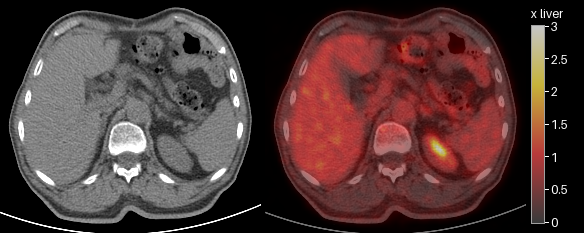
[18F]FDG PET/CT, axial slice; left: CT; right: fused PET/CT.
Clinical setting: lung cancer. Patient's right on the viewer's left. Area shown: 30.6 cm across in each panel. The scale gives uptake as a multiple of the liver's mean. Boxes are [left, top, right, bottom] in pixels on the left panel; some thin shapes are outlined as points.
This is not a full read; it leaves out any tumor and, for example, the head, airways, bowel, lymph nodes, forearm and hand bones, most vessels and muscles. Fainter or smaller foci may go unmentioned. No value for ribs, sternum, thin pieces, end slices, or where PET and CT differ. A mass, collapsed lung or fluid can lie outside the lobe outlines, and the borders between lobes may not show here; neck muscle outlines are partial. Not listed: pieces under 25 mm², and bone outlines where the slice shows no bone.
Abdomen.
[{"structure": "left adrenal gland", "location": "[155, 107, 166, 117]"}, {"structure": "right adrenal gland", "location": "[100, 112, 110, 135]"}, {"structure": "left kidney", "location": "[158, 136, 190, 170]", "uptake": "mean uptake 1.5 times the liver's"}, {"structure": "liver", "location": "[25, 34, 120, 181]", "uptake": "here 1.0 times the whole liver's mean"}, {"structure": "pancreas", "location": "[117, 65, 142, 79] and [164, 100, 174, 110] and [150, 81, 160, 93]"}, {"structure": "spleen", "location": "[184, 98, 234, 170]", "uptake": "mean uptake 0.8 times the liver's"}, {"structure": "aorta", "location": "[126, 99, 148, 121]", "uptake": "mean uptake 0.9 times the liver's"}, {"structure": "inferior vena cava", "location": "[102, 102, 116, 112]"}, {"structure": "portal and splenic vein", "location": "[109, 83, 124, 97] and [138, 75, 151, 87] and [95, 95, 107, 102]"}, {"structure": "left deep back muscles", "location": "[132, 175, 194, 205]", "uptake": "mean uptake 0.3 times the liver's"}, {"structure": "right deep back muscles", "location": "[69, 176, 123, 207]", "uptake": "mean uptake 0.4 times the liver's"}, {"structure": "vertebrae (parts of two levels)", "location": "[109, 122, 144, 154] and [113, 164, 116, 170] and [117, 168, 137, 181]", "uptake": "mean uptake 0.8 times the liver's"}, {"structure": "right ribs", "location": "[34, 60, 42, 75] and [25, 91, 30, 103] and [19, 121, 23, 139] and [36, 171, 52, 184] and [83, 175, 97, 183]"}, {"structure": "left ribs", "location": "[220, 48, 224, 52] and [230, 69, 236, 81] and [234, 96, 238, 106] and [237, 123, 242, 137] and [212, 169, 225, 180] and [158, 174, 174, 183]"}]
On PET there is increased uptake at [168, 142, 180, 155], in or next to the left kidney (peak above 3 times the liver's mean, the top of the scale).